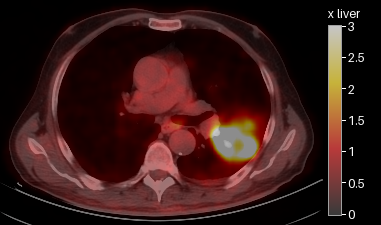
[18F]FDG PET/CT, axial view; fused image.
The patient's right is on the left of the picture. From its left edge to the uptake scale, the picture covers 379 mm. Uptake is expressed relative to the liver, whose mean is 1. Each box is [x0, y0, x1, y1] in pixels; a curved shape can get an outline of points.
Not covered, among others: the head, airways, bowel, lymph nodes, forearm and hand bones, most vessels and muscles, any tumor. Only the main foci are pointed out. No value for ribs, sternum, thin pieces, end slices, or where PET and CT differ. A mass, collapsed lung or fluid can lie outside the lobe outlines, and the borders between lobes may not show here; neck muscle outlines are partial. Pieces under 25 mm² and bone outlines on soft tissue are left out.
The slice passes through the chest.
Outlined structures:
- Left lower lobe: [177, 135, 236, 181]; mean uptake 0.5 times the liver's
- Right lower lobe: [78, 124, 159, 181]; mean uptake 0.3 times the liver's
- Left upper lobe: [176, 29, 270, 127]; mean uptake 0.2 times the liver's
- Right upper lobe: [58, 27, 172, 157]; mean uptake 0.2 times the liver's
- Aorta: [135, 56, 166, 88] and [169, 129, 195, 155]; mean uptake 0.7 times the liver's
- Pulmonary artery: [135, 67, 186, 112] and [205, 123, 215, 134]; mean uptake 0.8 times the liver's
- Left deep back muscles: [163, 187, 193, 205]; mean uptake 0.4 times the liver's
- Right deep back muscles: [127, 187, 155, 203]; mean uptake 0.4 times the liver's
- Left scapula: outline 292,130 294,131 294,135 289,146 279,151 268,167 251,176 254,171 263,169 269,163
- Right scapula: outline 29,139 33,139 43,148 48,159 59,172 78,180 82,186 54,170 42,153 36,153 31,149
- Sternum: [148, 18, 182, 30]
- Vertebrae (parts of two levels): [144, 143, 173, 172] and [144, 176, 171, 185] and [145, 180, 173, 199]; mean uptake 0.7 times the liver's
- Right ribs: outline 65,63 66,67 59,84 56,107 53,115 53,90 58,73 and [58, 139, 72, 162] and [118, 167, 145, 187] and [82, 175, 102, 189]
- Left ribs: [261, 68, 273, 93] and [263, 119, 273, 144] and outline 246,165 250,166 249,171 239,181 225,188 229,183 228,179 and [171, 167, 181, 181]
Increased uptake in the left lung field covers [210, 118, 259, 162] (peak over 3 x liver, where the scale ends).